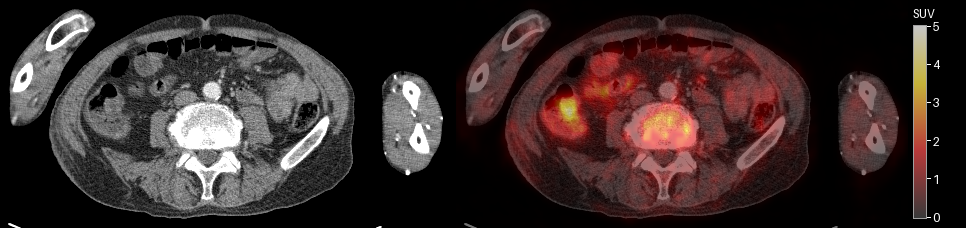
FDG PET/CT, axial view; left: CT; right: fused PET/CT.
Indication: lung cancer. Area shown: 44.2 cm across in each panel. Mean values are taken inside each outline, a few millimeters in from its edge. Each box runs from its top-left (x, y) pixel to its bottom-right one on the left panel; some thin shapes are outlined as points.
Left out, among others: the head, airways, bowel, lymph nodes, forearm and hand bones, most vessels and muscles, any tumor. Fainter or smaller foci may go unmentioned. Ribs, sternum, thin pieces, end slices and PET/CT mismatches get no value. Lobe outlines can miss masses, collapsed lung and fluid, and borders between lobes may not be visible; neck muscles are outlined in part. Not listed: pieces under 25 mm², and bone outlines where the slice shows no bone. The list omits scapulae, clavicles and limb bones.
Lower abdomen, at the iliac crests.
[{"structure": "aorta", "location": "(202, 81) to (220, 98)", "uptake": "SUVmean about 0.8"}, {"structure": "inferior vena cava", "location": "(175, 90) to (195, 105)", "uptake": "SUVmean about 0.8"}, {"structure": "left deep back muscles", "location": "(216, 166) to (278, 206)", "uptake": "SUVmean about 0.6"}, {"structure": "right deep back muscles", "location": "(141, 164) to (198, 206)", "uptake": "SUVmean about 0.5"}, {"structure": "left psoas", "location": "(241, 106) to (269, 145)", "uptake": "SUVmean about 0.6"}, {"structure": "right psoas", "location": "(150, 112) to (168, 146)", "uptake": "SUVmean about 0.8"}, {"structure": "left hip bone", "location": "outline (324, 118) (328, 118) (328, 125) (320, 142) (295, 165) (282, 168) (284, 156)", "uptake": "SUVmean about 0.7"}, {"structure": "vertebrae (parts of two levels)", "location": "(170, 104) to (241, 148) and (224, 153) to (238, 166) and (179, 155) to (188, 165) and outline (190, 158) (197, 159) (205, 167) (214, 166) (226, 158) (235, 169) (218, 172) (212, 181) (211, 199) (204, 199) (201, 178) (194, 169) (185, 166)", "uptake": "SUVmean about 2.1"}]
There is increased uptake outside the named organs at (110, 108) to (115, 115) (peak SUV 4.5 in this picture).